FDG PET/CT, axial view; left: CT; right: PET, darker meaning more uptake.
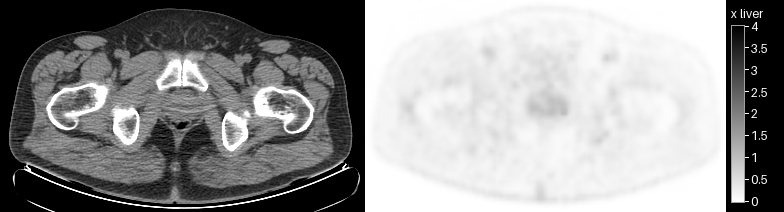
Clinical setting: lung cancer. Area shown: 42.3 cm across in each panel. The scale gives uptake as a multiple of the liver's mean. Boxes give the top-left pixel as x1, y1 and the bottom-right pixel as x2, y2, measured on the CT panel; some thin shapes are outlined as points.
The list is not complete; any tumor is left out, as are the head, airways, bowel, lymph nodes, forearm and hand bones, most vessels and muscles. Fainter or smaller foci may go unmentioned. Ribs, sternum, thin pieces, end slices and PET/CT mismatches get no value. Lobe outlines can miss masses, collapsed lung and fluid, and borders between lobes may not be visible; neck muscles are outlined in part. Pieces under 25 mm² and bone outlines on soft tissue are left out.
Pelvic level.
| Structure | Location | Uptake |
|---|---|---|
| left femoral artery | x1=244 y1=54 x2=251 y2=62 | - |
| right femoral artery | x1=114 y1=49 x2=121 y2=57 | - |
| left femoral vein | x1=235 y1=55 x2=243 y2=64 | - |
| right femoral vein | x1=122 y1=52 x2=128 y2=57 | - |
| left gluteus maximus | x1=193 y1=128 x2=327 y2=186 | mean uptake 0.2 times the liver's |
| right gluteus maximus | x1=33 y1=128 x2=160 y2=181 | mean uptake 0.2 times the liver's |
| left iliopsoas | x1=255 y1=61 x2=284 y2=84 | mean uptake 0.3 times the liver's |
| right iliopsoas | x1=82 y1=53 x2=111 y2=76 | mean uptake 0.3 times the liver's |
| left ischium | x1=222 y1=112 x2=247 y2=150 | mean uptake 0.5 times the liver's |
| left pubic bone | x1=183 y1=56 x2=207 y2=90 | mean uptake 0.5 times the liver's |
| right ischium | x1=113 y1=108 x2=138 y2=144 | mean uptake 0.4 times the liver's |
| right pubic bone | x1=156 y1=57 x2=180 y2=90 | mean uptake 0.5 times the liver's |
| left femur | x1=254 y1=86 x2=313 y2=132 | mean uptake 0.1 times the liver's |
| right femur | x1=47 y1=82 x2=108 y2=129 | mean uptake 0.2 times the liver's |